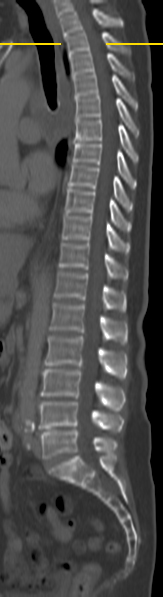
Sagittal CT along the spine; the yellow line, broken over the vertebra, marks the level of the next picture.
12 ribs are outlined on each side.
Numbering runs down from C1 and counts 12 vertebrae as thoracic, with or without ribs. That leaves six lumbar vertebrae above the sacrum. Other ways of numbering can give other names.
Level: T3.
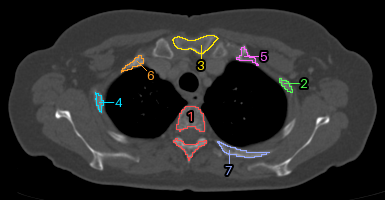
CT, axial slice, bone window.
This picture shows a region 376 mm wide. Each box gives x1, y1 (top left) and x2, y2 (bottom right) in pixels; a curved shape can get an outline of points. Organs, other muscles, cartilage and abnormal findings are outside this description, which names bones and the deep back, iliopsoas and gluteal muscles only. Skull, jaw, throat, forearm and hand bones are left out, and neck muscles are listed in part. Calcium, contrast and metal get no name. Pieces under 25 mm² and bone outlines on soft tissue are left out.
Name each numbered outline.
1: T3 vertebra
2: left 2nd rib
3: sternum
4: right 2nd rib
5: left 1st rib
6: right 1st rib
7: left 4th rib
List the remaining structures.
Left 3rd rib: x1=282 y1=120 x2=294 y2=137
Right 3rd rib: x1=108 y1=132 x2=126 y2=142
Left clavicle: x1=212 y1=43 x2=226 y2=55
Right clavicle: x1=152 y1=38 x2=173 y2=58
Left scapula: outline 320,116 328,116 328,123 321,125 310,142 292,158 288,164 291,170 289,173 279,176 264,166 255,167 256,163 264,163 266,160 271,165 277,164 293,155 307,141 316,119
Right scapula: outline 58,109 70,113 77,131 92,148 104,153 125,152 131,158 107,157 101,169 92,166 92,153 70,122 55,116
Left deep back muscles: x1=195 y1=149 x2=221 y2=168
Right deep back muscles: x1=153 y1=144 x2=184 y2=165